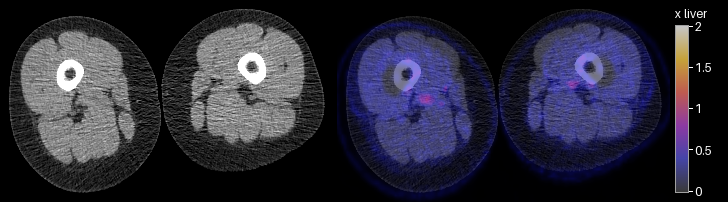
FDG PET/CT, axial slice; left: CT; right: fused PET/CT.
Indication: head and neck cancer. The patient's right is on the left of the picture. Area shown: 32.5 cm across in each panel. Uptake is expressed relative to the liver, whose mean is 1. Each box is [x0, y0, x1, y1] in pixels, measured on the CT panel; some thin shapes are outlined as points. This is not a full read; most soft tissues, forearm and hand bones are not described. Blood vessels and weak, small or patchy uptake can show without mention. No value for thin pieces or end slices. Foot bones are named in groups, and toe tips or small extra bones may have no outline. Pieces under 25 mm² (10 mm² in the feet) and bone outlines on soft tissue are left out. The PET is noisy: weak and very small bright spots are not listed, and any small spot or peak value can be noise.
The slice passes through the thighs.
The left femur is at [237, 52, 265, 84], about 0.3 x liver. Right femur [56, 59, 83, 91]: about 0.2 x liver.